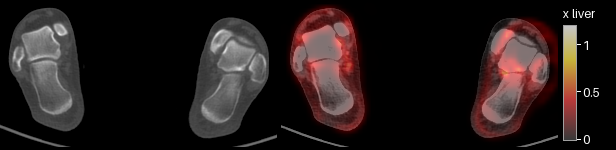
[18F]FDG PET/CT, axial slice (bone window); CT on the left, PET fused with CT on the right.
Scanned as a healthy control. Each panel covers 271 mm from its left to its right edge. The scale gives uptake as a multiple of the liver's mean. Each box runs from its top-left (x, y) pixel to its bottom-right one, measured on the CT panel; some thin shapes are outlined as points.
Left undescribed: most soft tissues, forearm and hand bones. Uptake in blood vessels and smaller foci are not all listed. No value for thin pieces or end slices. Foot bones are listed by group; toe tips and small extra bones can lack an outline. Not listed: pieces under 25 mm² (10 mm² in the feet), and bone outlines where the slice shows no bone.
Ankle or foot level.
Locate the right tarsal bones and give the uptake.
At (22, 25) to (71, 114); mean uptake 0.1 times the liver's.
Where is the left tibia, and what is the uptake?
Outline (221, 29) (245, 37) (253, 45) (232, 36) (216, 54) (210, 47) (214, 35); mean uptake 0.3 times the liver's.
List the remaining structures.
Left fibula: (247, 53) to (265, 82); mean uptake 0.2 times the liver's
Left tarsal bones: (201, 37) to (256, 122); mean uptake 0.1 times the liver's
Right tibia: (52, 22) to (67, 38)
Right fibula: (13, 45) to (25, 70)